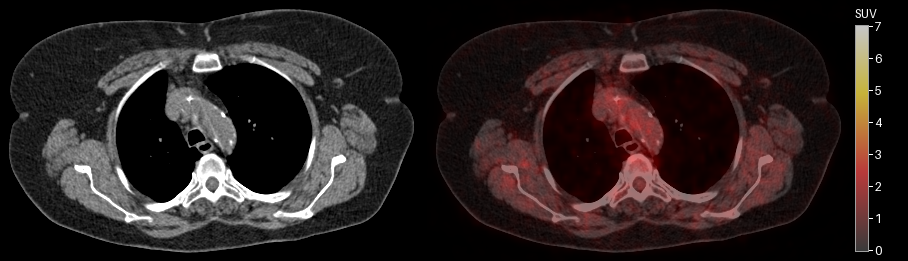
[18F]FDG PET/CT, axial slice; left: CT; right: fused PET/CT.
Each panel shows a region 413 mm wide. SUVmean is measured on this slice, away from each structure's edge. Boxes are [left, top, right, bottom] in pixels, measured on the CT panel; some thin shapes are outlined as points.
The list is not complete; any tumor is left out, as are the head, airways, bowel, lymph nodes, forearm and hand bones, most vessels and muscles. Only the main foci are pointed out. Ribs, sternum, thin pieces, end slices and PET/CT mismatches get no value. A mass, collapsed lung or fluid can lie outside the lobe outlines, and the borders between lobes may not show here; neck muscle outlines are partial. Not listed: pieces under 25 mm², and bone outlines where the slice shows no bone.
The slice passes through the chest.
Left lower lobe [227, 155, 297, 192]: SUVmean about 0.4. Left upper lobe, [209, 64, 309, 169], SUVmean about 0.3. The right upper lobe is at [116, 71, 200, 201], SUVmean about 0.4. Aorta [186, 98, 236, 152]: SUVmean about 1.6. Left deep back muscles [218, 198, 246, 215]: SUVmean about 0.7. Right deep back muscles, [181, 199, 209, 218], SUVmean about 0.6. Left scapula at outline 338,155 342,155 344,160 334,167 332,181 313,204 310,216 276,215 277,211 291,213 308,206 328,183 331,177 331,161. Right scapula: outline 76,165 88,166 94,188 116,205 129,213 149,216 150,219 140,218 127,221 119,209 92,189 88,175 78,171 75,168. Sternum at [193, 54, 220, 72]. Vertebrae (parts of two levels): [201, 155, 223, 165] and outline 221,164 224,182 240,193 243,200 239,202 222,194 213,202 202,195 189,205 182,205 185,196 198,186 199,166 217,173 222,171. Right ribs at [116, 64, 162, 117] and [116, 168, 129, 191] and outline 194,173 196,184 180,203 166,207 162,211 153,211 146,206 170,201 186,188. Left ribs at [250, 58, 294, 83] and [306, 139, 314, 170] and outline 228,170 238,183 253,193 272,195 289,192 289,194 276,201 245,197 226,179.